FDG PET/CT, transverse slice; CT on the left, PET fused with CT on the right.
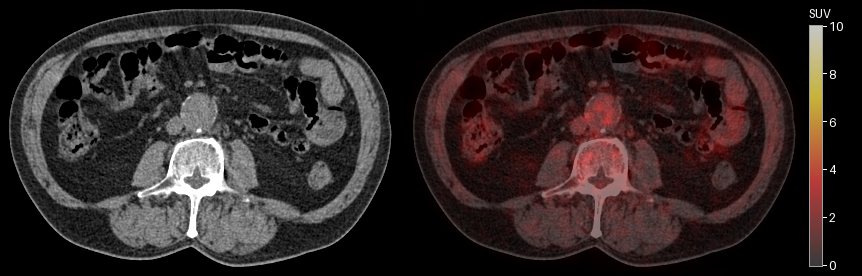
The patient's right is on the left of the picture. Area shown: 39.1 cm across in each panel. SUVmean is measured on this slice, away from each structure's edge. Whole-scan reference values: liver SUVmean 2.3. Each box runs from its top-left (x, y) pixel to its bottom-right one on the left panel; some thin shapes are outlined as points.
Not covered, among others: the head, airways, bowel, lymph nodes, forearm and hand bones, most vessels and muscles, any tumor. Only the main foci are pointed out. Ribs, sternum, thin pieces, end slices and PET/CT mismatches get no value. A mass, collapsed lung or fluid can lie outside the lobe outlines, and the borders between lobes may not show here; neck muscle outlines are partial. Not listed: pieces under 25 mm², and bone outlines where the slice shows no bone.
Abdominal level.
The aorta is at (182, 92) to (218, 130), SUVmean 2.2, similar to the liver. Inferior vena cava (166, 117) to (182, 133): SUVmean 1.8, below the liver. Left deep back muscles, (200, 199) to (271, 250), SUVmean 0.8. Right deep back muscles (114, 199) to (187, 244): SUVmean 0.8. The left psoas is at (229, 142) to (255, 188), SUVmean 0.8. The right psoas is at (134, 143) to (164, 185), SUVmean 1.0. The vertebra is at outline (192, 139) (214, 139) (217, 142) (223, 156) (222, 180) (232, 190) (215, 190) (212, 195) (200, 197) (194, 217) (196, 235) (189, 236) (190, 197) (186, 193) (174, 190) (146, 196) (138, 196) (138, 193) (159, 184) (167, 175) (175, 147), SUVmean 1.9.